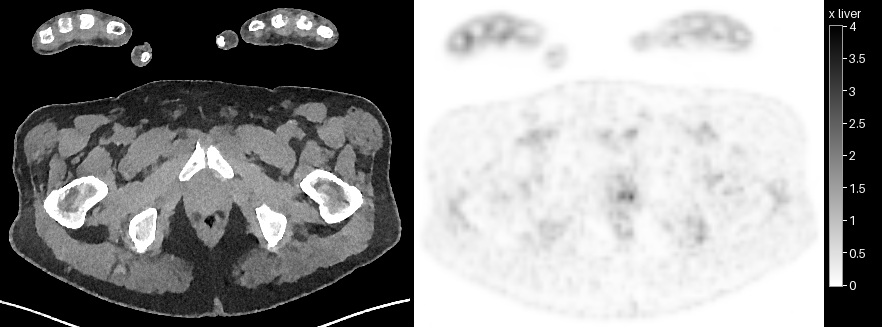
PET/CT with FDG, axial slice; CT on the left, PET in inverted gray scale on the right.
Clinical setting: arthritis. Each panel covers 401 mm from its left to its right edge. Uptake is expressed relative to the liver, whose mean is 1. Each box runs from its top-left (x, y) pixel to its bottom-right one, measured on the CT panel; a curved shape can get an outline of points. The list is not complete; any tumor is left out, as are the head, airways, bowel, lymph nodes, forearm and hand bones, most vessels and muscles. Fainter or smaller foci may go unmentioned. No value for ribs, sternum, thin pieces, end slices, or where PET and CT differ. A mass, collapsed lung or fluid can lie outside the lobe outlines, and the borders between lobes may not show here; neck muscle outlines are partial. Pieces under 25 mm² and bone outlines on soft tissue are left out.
Pelvic level.
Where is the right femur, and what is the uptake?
At (44, 175) to (108, 228); about 0.3 x liver.
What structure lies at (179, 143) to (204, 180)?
Right pubis, about 0.3 x liver.
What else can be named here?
Left ischium: (256, 206) to (286, 248); about 0.5 x liver
Left gluteus maximus: (237, 218) to (370, 286); about 0.2 x liver
Right gluteus maximus: (41, 224) to (188, 290); about 0.2 x liver
Right iliopsoas muscle: (83, 147) to (109, 173); about 0.2 x liver
Right ischium: (129, 209) to (155, 252); about 0.5 x liver
Left iliopsoas muscle: (303, 144) to (325, 167); about 0.2 x liver
Left pubis: (207, 144) to (234, 179); about 0.3 x liver
Left femur: (301, 169) to (363, 222); about 0.3 x liver